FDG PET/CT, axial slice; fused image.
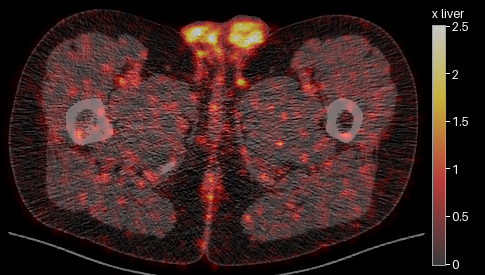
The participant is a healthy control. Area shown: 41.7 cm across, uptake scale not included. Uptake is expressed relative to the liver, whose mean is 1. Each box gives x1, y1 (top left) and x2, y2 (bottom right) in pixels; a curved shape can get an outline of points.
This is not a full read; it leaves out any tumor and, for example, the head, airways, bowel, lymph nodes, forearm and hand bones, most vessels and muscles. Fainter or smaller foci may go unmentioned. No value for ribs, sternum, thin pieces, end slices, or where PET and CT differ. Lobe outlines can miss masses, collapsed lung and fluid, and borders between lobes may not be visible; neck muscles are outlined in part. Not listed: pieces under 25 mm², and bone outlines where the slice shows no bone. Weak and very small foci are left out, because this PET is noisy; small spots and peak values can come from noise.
Pelvic level.
Left gluteus maximus x1=244 y1=156 x2=372 y2=239: mean uptake 0.2 times the liver's. Right gluteus maximus, x1=48 y1=151 x2=172 y2=233, mean uptake 0.2 times the liver's. Right inferior pubic (ischiopubic) ramus and ischium: x1=158 y1=160 x2=175 y2=173. The left femur is at x1=325 y1=97 x2=362 y2=142, mean uptake 0.2 times the liver's. Right femur, x1=66 y1=98 x2=112 y2=145, mean uptake 0.3 times the liver's.
There is also increased uptake at x1=242 y1=32 x2=259 y2=45, x1=190 y1=28 x2=201 y2=38, x1=231 y1=35 x2=240 y2=41 and x1=238 y1=24 x2=245 y2=28 (highest among them: peak over 2.5 x liver, where the scale ends), outside the named organs.